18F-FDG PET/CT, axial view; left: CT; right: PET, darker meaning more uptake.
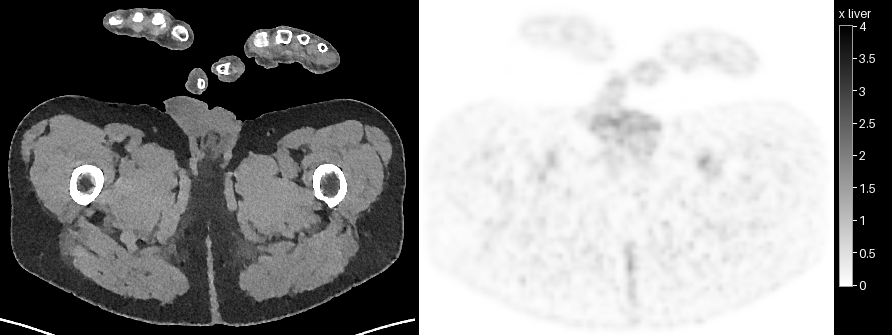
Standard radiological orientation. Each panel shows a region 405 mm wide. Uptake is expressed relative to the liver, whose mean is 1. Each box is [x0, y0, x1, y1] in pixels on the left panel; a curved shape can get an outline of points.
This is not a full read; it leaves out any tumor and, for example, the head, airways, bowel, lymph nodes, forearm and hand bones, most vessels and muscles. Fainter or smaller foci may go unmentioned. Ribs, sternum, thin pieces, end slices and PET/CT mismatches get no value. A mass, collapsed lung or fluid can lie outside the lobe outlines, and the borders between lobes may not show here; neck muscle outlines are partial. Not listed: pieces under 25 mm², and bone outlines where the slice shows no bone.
Level of the upper thighs, below the pelvic bones.
Left gluteus maximus, [243, 222, 354, 297], about 0.2 x liver. Right gluteus maximus, [64, 227, 183, 297], about 0.2 x liver. Left femur [313, 161, 347, 205]: about 0.3 x liver. Right femur [69, 163, 104, 205]: about 0.3 x liver.